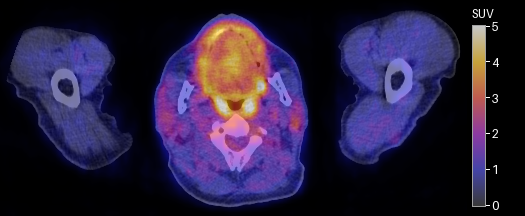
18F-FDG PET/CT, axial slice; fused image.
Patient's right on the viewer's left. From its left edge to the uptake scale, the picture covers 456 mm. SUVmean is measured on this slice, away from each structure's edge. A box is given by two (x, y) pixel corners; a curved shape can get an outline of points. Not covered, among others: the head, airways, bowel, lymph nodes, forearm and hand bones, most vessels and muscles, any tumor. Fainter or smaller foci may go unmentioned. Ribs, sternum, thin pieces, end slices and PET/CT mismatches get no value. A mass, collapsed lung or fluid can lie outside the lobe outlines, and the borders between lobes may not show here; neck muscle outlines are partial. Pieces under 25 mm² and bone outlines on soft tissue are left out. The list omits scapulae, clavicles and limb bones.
Level of the upper cervical spine.
| Structure | Location | Uptake |
|---|---|---|
| cervical vertebra | (211, 115)-(261, 171) and (259, 127)-(266, 133) | SUVmean 2.0 |
An area of increased uptake lies at the level of the upper neck, over 4 cm in front of the spine, near the midline, covering (198, 24)-(266, 118); peak above SUV 5, the top of the scale.